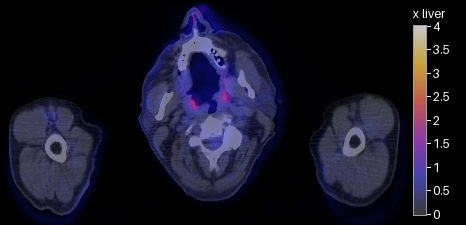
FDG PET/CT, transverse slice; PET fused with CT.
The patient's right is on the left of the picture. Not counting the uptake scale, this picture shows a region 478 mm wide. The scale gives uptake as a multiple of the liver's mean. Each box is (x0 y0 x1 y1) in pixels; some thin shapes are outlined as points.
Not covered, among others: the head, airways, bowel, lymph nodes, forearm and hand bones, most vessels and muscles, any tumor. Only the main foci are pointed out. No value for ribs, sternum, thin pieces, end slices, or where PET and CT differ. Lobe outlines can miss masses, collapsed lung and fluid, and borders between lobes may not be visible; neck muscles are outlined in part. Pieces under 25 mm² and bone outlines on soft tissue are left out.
Level of the upper cervical spine.
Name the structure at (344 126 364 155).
Left humerus, mean uptake 0.2 times the liver's.
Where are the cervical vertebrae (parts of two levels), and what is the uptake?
At (201 116 240 135) and (186 125 192 134) and (200 133 205 138) and outline 225,134 240,136 239,144 235,148 224,150 216,159 218,169 210,170 210,161 200,146 191,146 189,140 197,138 206,149 214,151 223,144; mean uptake 0.4 times the liver's.
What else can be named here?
Right humerus: (45 133 65 161); mean uptake 0.1 times the liver's
Focal uptake at the level of the upper neck, right of the midline, in front of the spine, at (190 98 198 108): peak uptake 1.9 times the liver's mean. There is a focus of increased uptake at the level of the upper neck, left of the midline, in front of the spine (peak uptake 1.7 times the liver's mean), at (221 91 229 101).